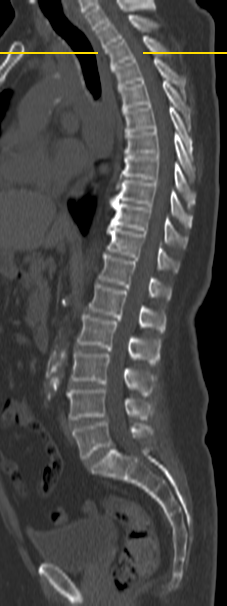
The yellow line on this side view shows where the following axial slice lies.
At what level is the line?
The line runs through the body of T3.
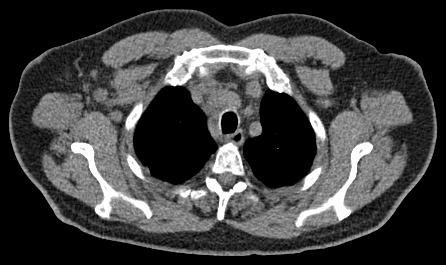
CT, axial slice, soft-tissue window.
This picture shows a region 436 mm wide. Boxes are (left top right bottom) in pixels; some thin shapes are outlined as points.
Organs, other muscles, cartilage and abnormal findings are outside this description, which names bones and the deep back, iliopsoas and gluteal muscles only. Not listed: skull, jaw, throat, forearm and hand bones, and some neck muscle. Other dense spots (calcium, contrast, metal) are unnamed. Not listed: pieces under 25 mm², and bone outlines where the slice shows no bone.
| Structure | Location |
|---|---|
| T3 | (213 145 243 174) and (209 186 244 219) |
| part of T4 | (207 178 220 187) and (192 191 204 196) and (233 182 244 188) |
| left rib 1 | (268 71 291 94) |
| left rib 2 | (310 114 325 139) |
| left rib 3 | (301 169 320 190) |
| right rib 1 | (165 61 189 85) |
| right rib 2 | (125 105 141 128) |
| right rib 3 | (128 155 143 177) |
| right rib 4 | (179 190 190 196) |
| sternum | (199 45 255 65) |
| left clavicle | (246 67 253 73) |
| right clavicle | (199 67 206 73) |
| left scapula | outline 361,142 368,142 372,147 358,160 356,175 345,192 343,202 349,213 339,219 332,210 326,210 312,214 298,224 303,211 325,203 345,183 351,169 351,152 |
| right scapula | outline 75,142 92,147 95,166 102,178 116,192 126,191 127,197 144,202 150,211 148,217 121,196 113,200 108,216 96,211 103,192 86,158 72,150 |
| left paraspinal muscles | (229 194 263 219) |
| right paraspinal muscles | (184 194 217 218) |